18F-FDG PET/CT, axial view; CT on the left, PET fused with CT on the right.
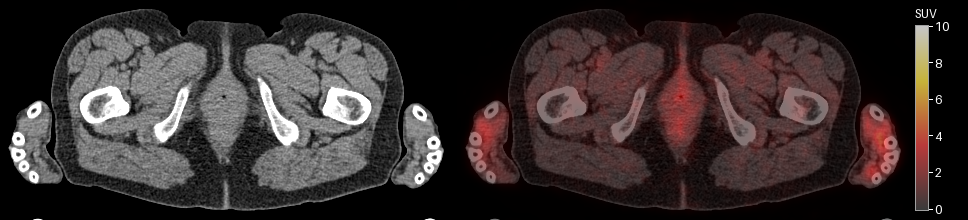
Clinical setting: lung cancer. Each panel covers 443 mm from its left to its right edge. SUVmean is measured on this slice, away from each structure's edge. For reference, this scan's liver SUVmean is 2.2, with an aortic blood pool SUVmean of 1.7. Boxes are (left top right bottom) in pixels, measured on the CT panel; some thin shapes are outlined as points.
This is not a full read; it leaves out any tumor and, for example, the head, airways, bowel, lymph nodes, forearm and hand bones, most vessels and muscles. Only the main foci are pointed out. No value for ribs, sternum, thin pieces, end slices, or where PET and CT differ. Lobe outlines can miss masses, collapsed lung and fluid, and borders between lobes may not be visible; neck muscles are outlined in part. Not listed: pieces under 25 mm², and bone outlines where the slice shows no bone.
The slice passes through the pelvis.
[{"structure": "left gluteus maximus", "location": "(257 133 370 187)", "uptake": "SUVmean about 0.6"}, {"structure": "right gluteus maximus", "location": "(74 130 190 184)", "uptake": "SUVmean about 0.5"}, {"structure": "left iliopsoas", "location": "(323 74 336 86)"}, {"structure": "right iliopsoas", "location": "(115 76 125 86)"}, {"structure": "left inferior pubic (ischiopubic) ramus and ischium", "location": "outline 258,79 270,90 277,112 296,125 297,137 290,144 281,143 272,129", "uptake": "SUVmean about 0.6"}, {"structure": "right inferior pubic (ischiopubic) ramus and ischium", "location": "outline 184,87 188,90 187,100 179,120 173,132 161,141 155,135 154,127 171,115 178,93", "uptake": "SUVmean about 0.7"}, {"structure": "left femur", "location": "(322 87 370 124)", "uptake": "SUVmean about 0.7"}, {"structure": "right femur", "location": "(80 86 128 123)", "uptake": "SUVmean about 0.6"}]
There is a focus of increased uptake in or next to an elbow, forearm or hand (peak SUV 4.3 in this picture), at (421 133 425 144).